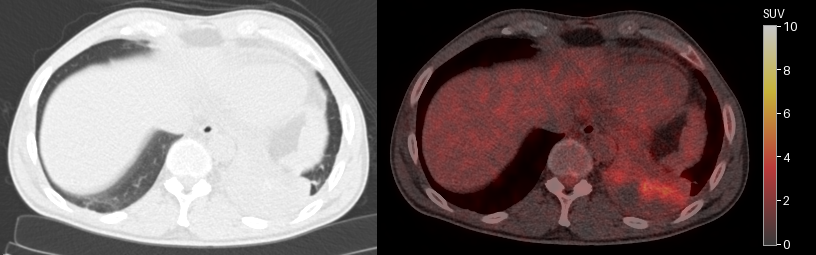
FDG PET/CT, transverse slice (lung window); CT on the left, PET fused with CT on the right.
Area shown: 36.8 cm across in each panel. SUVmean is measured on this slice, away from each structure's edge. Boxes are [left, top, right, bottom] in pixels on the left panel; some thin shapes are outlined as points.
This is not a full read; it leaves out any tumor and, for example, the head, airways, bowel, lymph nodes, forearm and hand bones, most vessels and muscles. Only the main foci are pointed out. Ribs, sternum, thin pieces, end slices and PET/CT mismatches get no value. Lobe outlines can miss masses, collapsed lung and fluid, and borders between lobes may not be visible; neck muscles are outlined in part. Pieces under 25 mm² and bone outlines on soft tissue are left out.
Lower chest and upper abdomen.
Liver [41, 48, 217, 190]: SUVmean 1.7. Left lower lobe at [315, 71, 342, 173]. The right lower lobe is at outline 86,50 109,62 89,65 64,79 52,91 43,110 39,153 52,182 69,193 95,193 108,187 124,172 152,131 162,130 180,136 169,146 151,187 136,201 112,212 96,212 76,206 56,192 44,173 36,147 36,106 47,80 60,66, SUVmean 0.5, well below the liver. The right middle lobe is at [89, 39, 154, 61], SUVmean 0.3, well below the liver. Left upper lobe: outline 320,162 323,165 321,163 317,166 317,169 320,168 321,171 329,170 328,175 317,191 311,195 311,184 316,186 320,181 311,180 303,173 312,170. Spleen, [286, 111, 323, 165], SUVmean 1.9, similar to the liver. Myocardium, [238, 68, 308, 125], SUVmean 1.7, similar to the liver. Left ventricle, [264, 77, 300, 107], SUVmean 1.4, below the liver. Right ventricle [203, 62, 288, 98]: SUVmean 1.1, below the liver. Aorta [207, 134, 234, 161]: SUVmean 1.4, below the liver. Inferior vena cava, [153, 105, 192, 132], SUVmean 1.1, below the liver. The left deep back muscles are at [190, 199, 239, 235], SUVmean 0.6. The right deep back muscles are at [130, 196, 177, 230], SUVmean 0.6. The vertebrae (parts of two levels) are at [167, 179, 182, 187] and [193, 180, 209, 189] and outline 166,183 186,196 192,194 193,191 209,190 203,195 195,196 188,203 185,213 188,223 186,226 178,222 181,215 180,200 174,193 167,190. The right ribs are at [30, 70, 49, 104] and [27, 134, 35, 162] and [46, 188, 71, 212] and [103, 213, 126, 222]. The left ribs are at [300, 46, 322, 67] and [343, 106, 353, 142] and [329, 163, 343, 190] and [292, 200, 320, 222] and [243, 217, 265, 227].
There is a focus of increased uptake in the lower chest or upper abdomen, left of the midline (peak SUV 4.4 in this picture), at [282, 188, 288, 194].